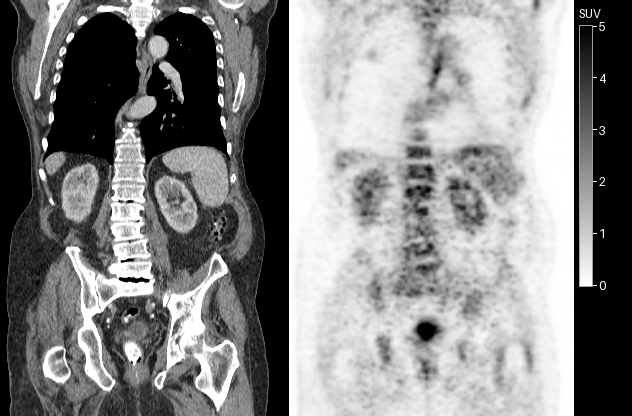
[18F]FDG PET/CT, coronal view; CT on the left, PET in inverted gray scale on the right.
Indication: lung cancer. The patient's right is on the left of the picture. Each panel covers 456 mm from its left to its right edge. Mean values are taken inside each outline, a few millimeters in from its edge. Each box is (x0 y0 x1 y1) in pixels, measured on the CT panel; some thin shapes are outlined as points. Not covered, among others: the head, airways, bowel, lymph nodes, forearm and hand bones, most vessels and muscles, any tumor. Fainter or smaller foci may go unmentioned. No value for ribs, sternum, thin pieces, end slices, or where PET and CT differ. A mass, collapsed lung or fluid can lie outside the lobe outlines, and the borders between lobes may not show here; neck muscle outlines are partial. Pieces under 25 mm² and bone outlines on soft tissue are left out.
The plane lies in the back part of the trunk.
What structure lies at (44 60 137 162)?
Right lower lobe, SUVmean about 0.5.
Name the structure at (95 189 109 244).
Right psoas, SUVmean about 1.2.
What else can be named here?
Left femur: (179 330 238 409); SUVmean about 1.0
Right femur: (43 347 69 383); SUVmean about 0.5
Left gluteus minimus: (201 290 218 336); SUVmean about 0.8
Left iliopsoas: (171 262 208 291); SUVmean about 1.2
Left kidney: (154 176 197 231); SUVmean about 2.8
Right gluteus medius: (38 253 77 346); SUVmean about 0.8
Right humerus: (48 0 58 1)
Right gluteus maximus: (29 311 36 331)
Left psoas: (145 195 168 269); SUVmean about 1.0
Left lower lobe: (140 69 226 162); SUVmean about 0.7
Spleen: (162 146 227 205); SUVmean about 2.2
Left scapula: (233 73 244 111); SUVmean about 1.8
Vertebrae (parts of 11 levels): (121 0 125 1) and (131 0 152 6) and (129 6 151 21) and (132 22 147 35) and (115 129 138 141) and (115 144 144 160) and (113 165 144 181) and (112 186 144 201) and (111 202 142 218) and (111 221 142 239) and (114 240 149 259) and (109 262 151 278); SUVmean about 3.1 outside the foci
Aorta: (128 96 156 117) and (148 36 167 57); SUVmean about 1.9
Right scapula: outline 59,0 69,1 56,22 47,43 47,48 40,64 39,95 35,98 35,86 47,33 48,2 58,2; SUVmean about 1.3
Left ilium, acetabulum and ischium: outline 213,253 217,253 222,259 226,271 215,278 206,287 201,296 199,318 203,324 203,331 187,334 181,339 180,346 185,355 166,369 163,383 160,389 157,389 154,383 155,377 157,373 164,371 166,368 167,343 172,319 170,309 167,306 168,300 171,294 182,294 202,282 209,271 209,262; SUVmean about 1.5
Left humerus: (218 0 244 8); SUVmean about 0.6
Right kidney: (61 163 97 220); SUVmean about 2.6
Pulmonary artery: (162 64 180 89); SUVmean about 1.8
Left ribs: (179 7 193 12) and (154 9 158 16) and (202 17 213 23) and (213 30 220 38) and (216 45 222 53) and (217 58 222 68) and (218 77 222 85) and (218 94 222 106) and (221 116 224 128) and (226 142 230 155) and (231 174 234 183)
Left gluteus medius: (215 275 243 334); SUVmean about 0.9
Sacrum: (94 274 152 310); SUVmean about 2.3
Right upper lobe: (65 13 135 70); SUVmean about 0.5
Liver: (44 154 64 175); SUVmean about 2.0
Right ribs: (98 6 129 14) and (78 17 85 23) and (67 34 72 42) and (59 47 65 55) and (56 60 61 68) and (54 73 59 83) and (51 92 55 102) and (49 112 53 123) and (42 139 46 151) and (40 169 44 179) and (49 199 53 203)
Right hip bone: outline 68,245 76,245 78,247 78,256 81,263 94,274 93,284 95,295 97,296 97,306 100,310 95,312 90,319 100,339 102,366 114,380 109,391 99,387 94,379 85,374 85,356 78,344 78,332 84,325 84,317 81,310 81,281 66,252; SUVmean about 1.6
Left upper lobe: (154 13 216 81); SUVmean about 0.5
Increased uptake in or close to the left kidney lies at (161 184 168 188) and (169 206 175 209); brightest of these: peak SUV 4.4 in this picture. On PET there is increased uptake at (78 191 81 194), in or next to the right kidney (peak SUV 4.2 in this picture).
Focal uptake in the spine, at (126 186 141 196): peak over SUV 5, where the scale ends. A focus of increased uptake lies in the chest, left of the midline, at (145 60 150 74); peak over SUV 5, where the scale ends. Focal uptake in the spine, at (117 189 123 196): peak SUV 4.9 in this picture.
Further areas of uptake in the abdomen or pelvis: (128 322 147 340); peak over SUV 5, where the scale ends.